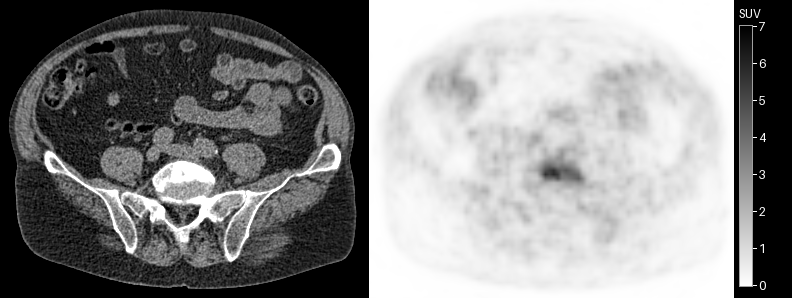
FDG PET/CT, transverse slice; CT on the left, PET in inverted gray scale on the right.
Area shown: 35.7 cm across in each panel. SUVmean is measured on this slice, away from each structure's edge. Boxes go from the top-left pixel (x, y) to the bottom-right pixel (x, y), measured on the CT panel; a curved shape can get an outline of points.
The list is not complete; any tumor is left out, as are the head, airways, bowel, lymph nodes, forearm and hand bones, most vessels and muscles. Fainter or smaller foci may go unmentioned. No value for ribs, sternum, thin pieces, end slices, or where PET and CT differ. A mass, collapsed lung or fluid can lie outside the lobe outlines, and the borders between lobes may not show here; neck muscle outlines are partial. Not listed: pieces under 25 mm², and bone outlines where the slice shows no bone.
Pelvis.
| Structure | Location | Uptake |
|---|---|---|
| left iliac artery | (193, 138) to (217, 157) | SUVmean 1.8 |
| right common iliac artery | (153, 127) to (172, 146) | SUVmean 1.9 |
| left iliac vein | (164, 144) to (201, 161) | SUVmean 1.9 |
| right common iliac vein | (145, 145) to (158, 161) | - |
| left deep back muscles | (189, 230) to (218, 265) | SUVmean 0.8 |
| right deep back muscles | (141, 227) to (177, 263) | SUVmean 0.9 |
| left gluteus maximus | (252, 229) to (291, 255) | SUVmean 0.7 |
| right gluteus maximus | (98, 235) to (115, 248) | - |
| left gluteus medius | (255, 172) to (331, 231) | SUVmean 0.8 |
| right gluteus medius | outline (53, 176) (69, 179) (95, 196) (106, 209) (109, 223) (102, 225) (65, 197) (53, 183) | SUVmean 0.7 |
| left psoas | (222, 144) to (263, 177) | SUVmean 1.1 |
| left iliacus | (250, 169) to (294, 189) and (304, 149) to (317, 164) | - |
| right psoas | (102, 147) to (141, 178) | SUVmean 1.3 |
| right iliacus | (84, 178) to (114, 186) | - |
| left ilium | outline (329, 142) (334, 142) (340, 152) (337, 168) (292, 177) (272, 192) (255, 210) (248, 237) (237, 257) (234, 260) (225, 257) (225, 230) (232, 216) (244, 205) (245, 192) (274, 189) (287, 176) (303, 172) | SUVmean 1.2 |
| right ilium | outline (45, 150) (51, 150) (70, 172) (88, 184) (99, 189) (117, 190) (121, 206) (134, 222) (137, 233) (137, 245) (132, 254) (127, 252) (113, 226) (105, 202) (74, 178) (48, 171) (44, 163) | SUVmean 1.2 |
| sacrum | outline (233, 190) (244, 192) (240, 205) (230, 208) (220, 221) (205, 217) (188, 233) (186, 241) (179, 241) (161, 218) (152, 220) (149, 211) (139, 217) (121, 200) (125, 192) (157, 199) (159, 195) (189, 198) (202, 193) (211, 196) | SUVmean 1.4 |
| vertebra | (153, 162) to (212, 191) | no mean, as the focus overlaps it |
There is a focus of increased uptake in the spine (peak SUV 5.8 in this picture), at (173, 165) to (210, 179).